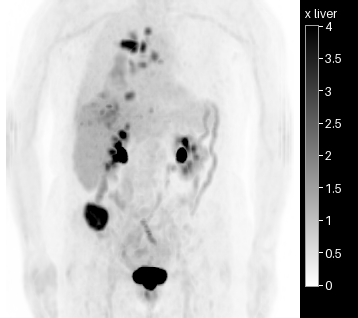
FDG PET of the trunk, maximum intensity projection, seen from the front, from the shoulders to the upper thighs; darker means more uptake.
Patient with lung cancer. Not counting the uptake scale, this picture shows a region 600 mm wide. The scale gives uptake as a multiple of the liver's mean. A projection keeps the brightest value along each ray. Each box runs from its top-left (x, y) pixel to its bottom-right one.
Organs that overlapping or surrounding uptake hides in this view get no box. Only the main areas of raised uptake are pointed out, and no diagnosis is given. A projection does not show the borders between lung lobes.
[{"structure": "liver", "location": "(72, 99) to (171, 198)", "uptake": "projected value about 1.1 x the liver's mean"}, {"structure": "right kidney", "location": "(96, 127) to (133, 180)", "uptake": "peak above 4 times the liver's mean, the top of the scale"}, {"structure": "left kidney", "location": "(166, 132) to (204, 188)", "uptake": "peak above 4 times the liver's mean, the top of the scale"}, {"structure": "urinary bladder", "location": "(129, 264) to (168, 290)", "uptake": "peak above 4 times the liver's mean, the top of the scale"}]
Increased uptake over the right iliopsoas covers (83, 202) to (109, 230) (peak above 4 times the liver's mean, the top of the scale). A focus of increased uptake lies in the chest, right of the midline, at (118, 32) to (139, 53); peak above 4 times the liver's mean, the top of the scale. Focal uptake in the chest, right of the midline, at (138, 39) to (146, 53): peak uptake 3.6 times the liver's mean. Focal uptake in the chest, right of the midline, at (123, 92) to (132, 100): peak uptake 2.8 times the liver's mean. There is a focus of increased uptake in the chest, near the midline (peak uptake 2.7 times the liver's mean), at (144, 27) to (152, 35). There is a focus of increased uptake in the chest, near the midline (peak uptake 2.4 times the liver's mean), at (149, 49) to (159, 63).